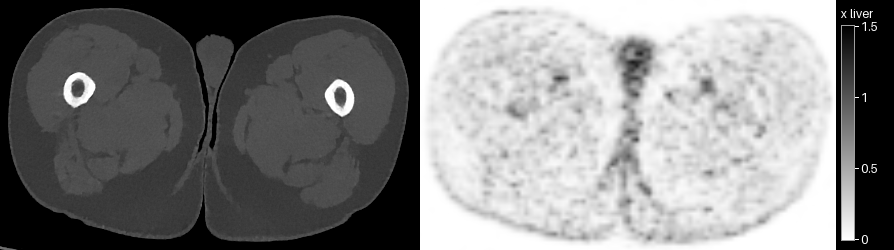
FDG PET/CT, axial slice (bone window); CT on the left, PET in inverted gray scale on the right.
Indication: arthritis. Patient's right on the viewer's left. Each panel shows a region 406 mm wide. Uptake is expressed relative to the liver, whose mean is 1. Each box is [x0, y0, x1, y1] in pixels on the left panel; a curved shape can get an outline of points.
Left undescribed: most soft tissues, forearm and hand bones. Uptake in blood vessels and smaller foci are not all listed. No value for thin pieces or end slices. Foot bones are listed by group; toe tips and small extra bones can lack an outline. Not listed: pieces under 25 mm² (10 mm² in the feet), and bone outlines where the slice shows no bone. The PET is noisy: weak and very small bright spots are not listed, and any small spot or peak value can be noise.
The slice passes through the thighs.
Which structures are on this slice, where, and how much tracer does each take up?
[{"structure": "left gluteus maximus", "location": "[320, 158, 351, 194]", "uptake": "mean uptake 0.2 times the liver's"}, {"structure": "right gluteus maximus", "location": "[61, 157, 94, 189]", "uptake": "mean uptake 0.3 times the liver's"}, {"structure": "left femur", "location": "[324, 77, 355, 116]", "uptake": "mean uptake 0.2 times the liver's"}, {"structure": "right femur", "location": "[63, 69, 95, 107]", "uptake": "mean uptake 0.2 times the liver's"}]